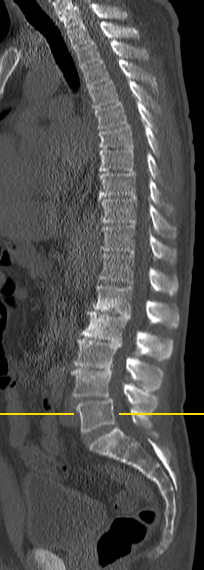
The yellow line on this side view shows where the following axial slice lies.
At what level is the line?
Level: L5.
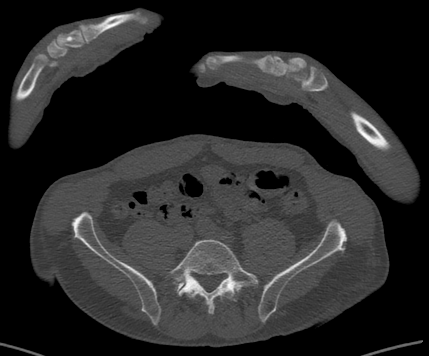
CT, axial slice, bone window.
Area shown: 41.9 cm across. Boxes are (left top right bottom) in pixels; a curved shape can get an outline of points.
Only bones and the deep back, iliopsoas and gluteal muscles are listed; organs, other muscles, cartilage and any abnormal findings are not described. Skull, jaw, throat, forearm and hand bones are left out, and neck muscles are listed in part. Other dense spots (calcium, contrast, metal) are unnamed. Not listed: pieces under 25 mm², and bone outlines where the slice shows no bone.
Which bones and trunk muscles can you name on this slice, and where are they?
[{"structure": "part of L4", "location": "(208 306 214 313)"}, {"structure": "L5", "location": "(168 240 257 307)"}, {"structure": "left iliac bone", "location": "outline 332,220 337,220 344,229 344,250 292,277 281,289 277,307 262,322 258,306 264,286 276,274 306,257 319,244"}, {"structure": "right iliac bone", "location": "outline 85,211 92,217 93,230 106,250 143,274 154,286 160,306 157,324 153,324 142,311 141,299 133,283 74,237 73,218"}, {"structure": "left paraspinal muscles", "location": "(216 303 257 336)"}, {"structure": "right paraspinal muscles", "location": "(164 297 204 336)"}, {"structure": "right gluteus maximus", "location": "(125 311 140 318)"}, {"structure": "left gluteus medius", "location": "(281 257 334 304)"}, {"structure": "right gluteus medius", "location": "outline 76,245 83,246 120,272 134,288 137,304 130,304 99,284 76,254"}, {"structure": "left iliopsoas muscle", "location": "(242 220 321 271)"}, {"structure": "right iliopsoas muscle", "location": "(98 220 177 268)"}]